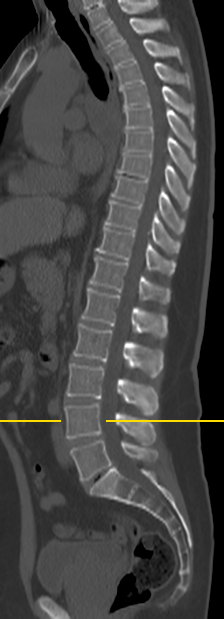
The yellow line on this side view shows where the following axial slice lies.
Level: L4.
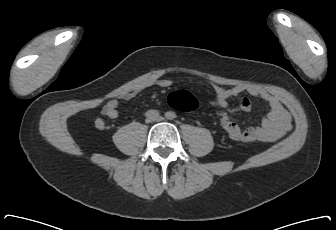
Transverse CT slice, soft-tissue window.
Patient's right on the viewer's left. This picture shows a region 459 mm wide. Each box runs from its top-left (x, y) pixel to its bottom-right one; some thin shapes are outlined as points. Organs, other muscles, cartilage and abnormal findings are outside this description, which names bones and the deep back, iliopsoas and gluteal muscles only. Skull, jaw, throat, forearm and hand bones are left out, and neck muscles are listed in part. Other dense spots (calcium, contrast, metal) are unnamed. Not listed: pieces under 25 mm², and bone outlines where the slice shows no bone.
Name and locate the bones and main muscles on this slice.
The L4 vertebra is at (142, 123) to (187, 182). Left deep back muscles at (170, 163) to (210, 197). The right deep back muscles are at (115, 163) to (161, 196). Left psoas: (182, 126) to (211, 156). The right psoas is at (116, 123) to (147, 153).